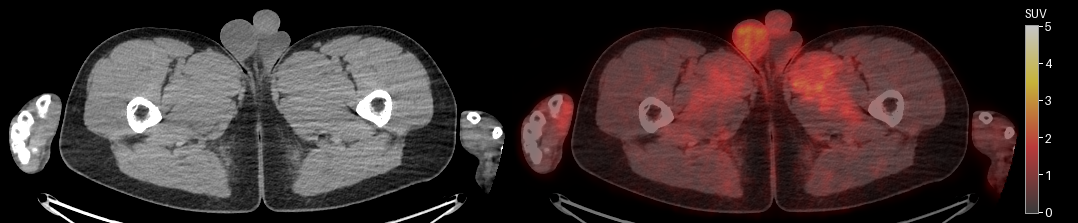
[18F]FDG PET/CT, transverse slice; CT on the left, PET fused with CT on the right.
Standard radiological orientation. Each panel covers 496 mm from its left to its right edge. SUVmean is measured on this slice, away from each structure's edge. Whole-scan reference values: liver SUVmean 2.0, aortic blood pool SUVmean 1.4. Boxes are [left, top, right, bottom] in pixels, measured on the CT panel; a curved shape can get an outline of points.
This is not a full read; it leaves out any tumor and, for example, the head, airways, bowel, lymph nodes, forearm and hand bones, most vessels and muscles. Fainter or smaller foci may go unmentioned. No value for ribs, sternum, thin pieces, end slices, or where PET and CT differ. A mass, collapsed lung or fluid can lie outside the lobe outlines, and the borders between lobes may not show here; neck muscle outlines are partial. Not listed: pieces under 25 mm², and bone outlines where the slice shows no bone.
Upper thighs.
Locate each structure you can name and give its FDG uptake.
Structures:
- Left gluteus maximus: [300, 136, 399, 191]; SUVmean 0.5
- Right gluteus maximus: [116, 146, 224, 192]; SUVmean 0.6
- Left femur: [356, 90, 392, 126]; SUVmean 0.5
- Right femur: [126, 97, 161, 132]; SUVmean 0.6